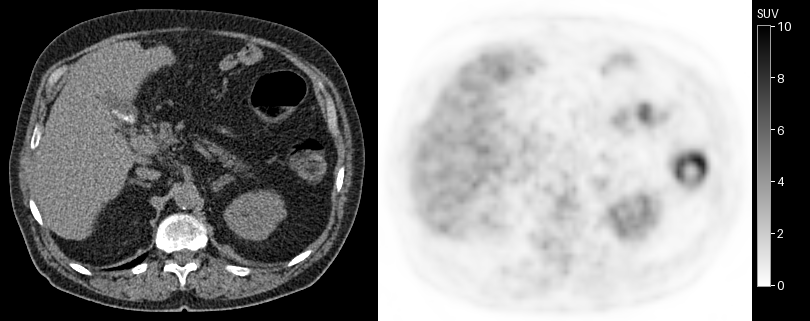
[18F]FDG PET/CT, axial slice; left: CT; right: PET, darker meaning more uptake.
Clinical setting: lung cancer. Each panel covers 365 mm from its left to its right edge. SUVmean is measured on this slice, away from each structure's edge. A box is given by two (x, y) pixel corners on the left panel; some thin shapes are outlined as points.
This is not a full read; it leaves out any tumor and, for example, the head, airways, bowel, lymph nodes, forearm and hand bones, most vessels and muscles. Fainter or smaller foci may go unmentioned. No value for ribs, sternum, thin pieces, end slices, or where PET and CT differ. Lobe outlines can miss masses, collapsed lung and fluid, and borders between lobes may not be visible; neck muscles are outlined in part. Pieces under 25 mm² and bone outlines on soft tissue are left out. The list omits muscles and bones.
Abdominal level.
Left adrenal gland: (211, 174)-(233, 190). The right adrenal gland is at (129, 179)-(150, 187). Gallbladder: (103, 94)-(130, 112). The left kidney is at (223, 190)-(285, 239), SUVmean 3.4, above the liver. Liver, (34, 40)-(175, 239), SUVmean 2.8. Right lower lobe at (122, 256)-(144, 267). Pancreas outline (202, 140) (221, 146) (223, 150) (241, 160) (245, 169) (234, 170) (233, 167) (223, 165) (219, 157) (214, 155) and (156, 122)-(179, 145): SUVmean 1.4, below the liver. Aorta, (172, 183)-(199, 209), SUVmean 2.5, similar to the liver. The inferior vena cava is at (136, 166)-(159, 179). Portal and splenic vein (131, 134)-(159, 155) and (192, 142)-(211, 159): SUVmean 2.4, similar to the liver.
On PET there is increased uptake at (233, 211)-(247, 233) and (264, 199)-(270, 217), in or next to the left kidney (brightest of these: peak SUV 4.6 in this picture).
A focus of increased uptake lies in the lower chest or upper abdomen, left of the midline, at (296, 152)-(329, 181); peak SUV 8.9 in this picture. There is a focus of increased uptake in the lower chest or upper abdomen, left of the midline (peak SUV 5.7 in this picture), at (260, 104)-(272, 121).